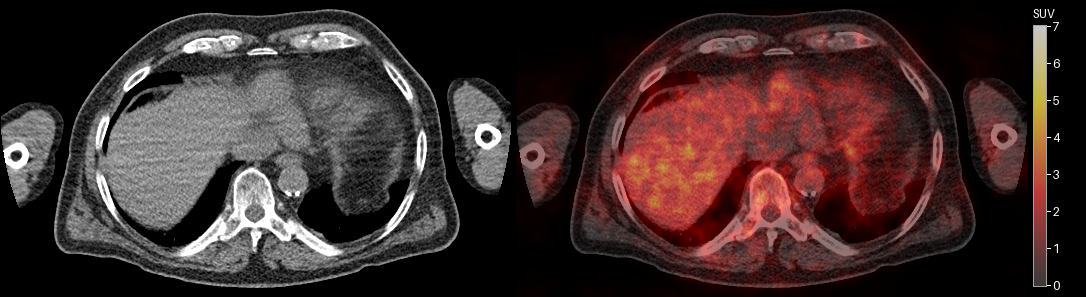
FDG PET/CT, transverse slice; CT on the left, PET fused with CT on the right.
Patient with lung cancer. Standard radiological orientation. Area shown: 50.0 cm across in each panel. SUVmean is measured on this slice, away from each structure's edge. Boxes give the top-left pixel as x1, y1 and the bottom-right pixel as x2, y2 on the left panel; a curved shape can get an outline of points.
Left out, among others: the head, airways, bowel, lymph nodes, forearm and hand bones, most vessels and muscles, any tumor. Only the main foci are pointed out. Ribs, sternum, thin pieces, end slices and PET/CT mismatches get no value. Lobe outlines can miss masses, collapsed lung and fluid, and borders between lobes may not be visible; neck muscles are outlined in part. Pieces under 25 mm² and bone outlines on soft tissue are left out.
Level of the lung bases and upper abdomen.
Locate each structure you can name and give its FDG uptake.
Liver x1=106 y1=78 x2=270 y2=227: SUVmean about 2.4. The left lower lobe is at x1=298 y1=181 x2=408 y2=242, SUVmean about 0.7, well below the liver. Right lower lobe, outline 235,161 239,165 228,178 216,216 196,239 187,244 157,244 132,227 121,214 120,209 146,229 171,229 191,213 215,174 and x1=114 y1=88 x2=142 y2=119, SUVmean about 1.3, below the liver. Right middle lobe: x1=135 y1=72 x2=180 y2=88. Myocardium at x1=326 y1=121 x2=365 y2=156. The right atrium is at x1=264 y1=111 x2=290 y2=133. Right ventricle: x1=281 y1=88 x2=368 y2=125. The aorta is at x1=278 y1=165 x2=308 y2=194, SUVmean about 1.9, below the liver. Inferior vena cava x1=231 y1=131 x2=276 y2=159: SUVmean about 1.3, below the liver. Left deep back muscles, x1=261 y1=234 x2=311 y2=265, SUVmean about 0.6. Right deep back muscles x1=204 y1=234 x2=250 y2=265: SUVmean about 1.1. Left humerus, x1=475 y1=123 x2=500 y2=149, SUVmean about 0.9. Right humerus x1=4 y1=143 x2=28 y2=168: SUVmean about 0.8. Sternum: x1=250 y1=48 x2=274 y2=54. Vertebrae (parts of two levels), x1=221 y1=169 x2=290 y2=239 and x1=251 y1=229 x2=260 y2=245, SUVmean about 2.3. Right ribs at x1=123 y1=68 x2=148 y2=91 and x1=97 y1=117 x2=108 y2=148 and x1=97 y1=175 x2=120 y2=222 and outline 228,205 230,211 227,212 221,233 199,250 181,253 197,241 225,212. Left ribs: x1=385 y1=63 x2=411 y2=100 and x1=417 y1=131 x2=425 y2=174 and outline 409,195 411,195 410,204 397,224 388,233 375,241 385,233 386,226 397,213 401,203 and x1=278 y1=203 x2=282 y2=209 and outline 288,218 321,243 337,251 336,253 323,253 298,238 292,232 287,222.